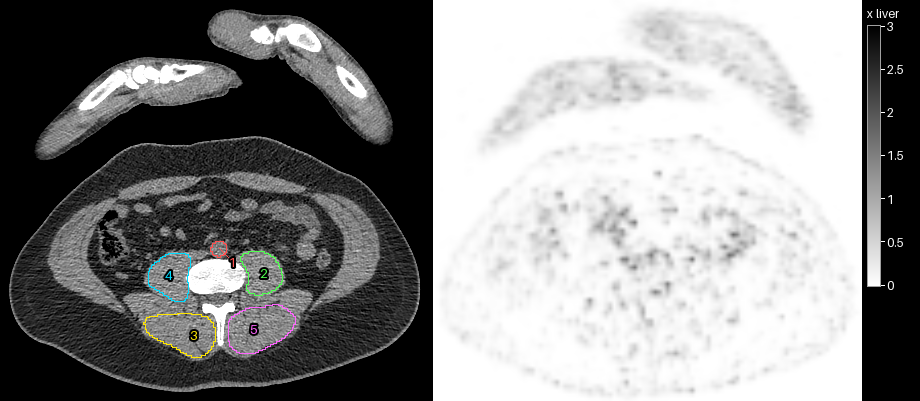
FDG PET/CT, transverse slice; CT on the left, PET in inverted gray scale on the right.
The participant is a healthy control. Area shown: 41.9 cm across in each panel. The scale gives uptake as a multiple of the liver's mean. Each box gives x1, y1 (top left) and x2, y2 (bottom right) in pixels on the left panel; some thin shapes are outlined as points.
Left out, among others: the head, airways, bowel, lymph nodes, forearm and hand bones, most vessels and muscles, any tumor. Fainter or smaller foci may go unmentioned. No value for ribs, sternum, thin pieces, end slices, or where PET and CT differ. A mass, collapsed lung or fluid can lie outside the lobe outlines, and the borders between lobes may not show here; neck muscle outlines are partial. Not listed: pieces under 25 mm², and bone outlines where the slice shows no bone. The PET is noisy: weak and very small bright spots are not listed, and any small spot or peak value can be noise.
Abdomen.
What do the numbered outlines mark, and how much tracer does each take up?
1: aorta
2: left psoas, mean uptake 0.3 times the liver's
3: right deep back muscles, mean uptake 0.1 times the liver's
4: right psoas, mean uptake 0.2 times the liver's
5: left deep back muscles, mean uptake 0.1 times the liver's
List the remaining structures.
Vertebra: x1=188 y1=261 x2=244 y2=293 and outline 205,304 217,308 225,304 233,304 233,310 229,310 224,316 221,344 217,341 216,316 211,312 203,312; mean uptake 0.3 times the liver's